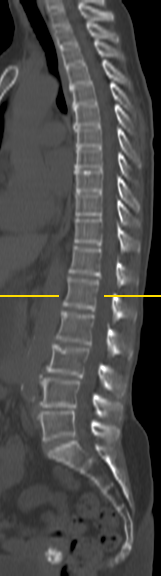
The yellow line on this side view shows where the following axial slice lies.
The line runs through the body of L1.
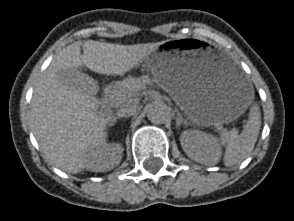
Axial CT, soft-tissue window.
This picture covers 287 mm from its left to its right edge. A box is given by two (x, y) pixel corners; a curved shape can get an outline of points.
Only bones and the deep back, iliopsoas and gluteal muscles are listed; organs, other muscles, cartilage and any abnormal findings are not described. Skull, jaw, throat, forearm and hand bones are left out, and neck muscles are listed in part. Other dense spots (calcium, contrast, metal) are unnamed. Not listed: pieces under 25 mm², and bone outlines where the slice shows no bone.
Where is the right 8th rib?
At (42, 56)-(52, 67).
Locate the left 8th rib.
At (242, 62)-(249, 72).
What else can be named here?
Right 11th rib: (54, 168)-(66, 177)
Left 10th rib: (262, 125)-(269, 137)
Right 10th rib: (30, 133)-(36, 147)
Right 12th rib: (91, 178)-(100, 180)
L1 vertebra: (119, 125)-(187, 181)
Right deep back muscles: (87, 182)-(152, 201)
Left 11th rib: (241, 158)-(250, 167)
Right 9th rib: (27, 88)-(32, 100)
Left deep back muscles: (161, 170)-(221, 197)
Left 9th rib: (259, 88)-(264, 98)